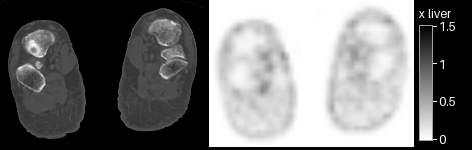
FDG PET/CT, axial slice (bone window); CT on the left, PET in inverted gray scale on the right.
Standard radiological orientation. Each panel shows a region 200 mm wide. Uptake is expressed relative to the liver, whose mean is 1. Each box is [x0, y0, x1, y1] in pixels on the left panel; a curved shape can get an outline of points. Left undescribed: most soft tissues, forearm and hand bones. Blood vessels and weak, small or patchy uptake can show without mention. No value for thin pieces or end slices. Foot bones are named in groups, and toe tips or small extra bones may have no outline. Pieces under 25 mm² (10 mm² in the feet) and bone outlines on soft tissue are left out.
The slice passes through the ankles or feet.
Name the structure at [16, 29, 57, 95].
Right tarsal bones, mean uptake 0.1 times the liver's.
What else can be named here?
Left tarsal bones: [145, 17, 187, 81]; mean uptake 0.1 times the liver's